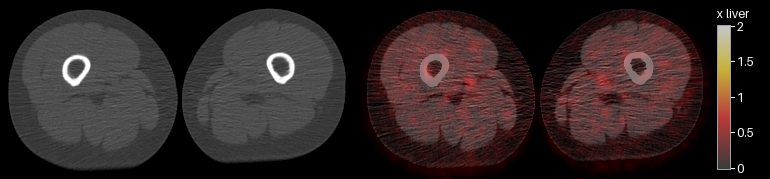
18F-FDG PET/CT, axial view (bone window); CT on the left, PET fused with CT on the right.
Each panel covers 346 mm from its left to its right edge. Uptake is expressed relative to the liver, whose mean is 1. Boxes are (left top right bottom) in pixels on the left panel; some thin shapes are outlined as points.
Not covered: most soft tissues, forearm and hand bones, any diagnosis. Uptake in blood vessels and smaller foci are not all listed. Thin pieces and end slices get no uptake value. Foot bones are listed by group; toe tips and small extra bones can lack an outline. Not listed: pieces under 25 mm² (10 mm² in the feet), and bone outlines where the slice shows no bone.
Thigh level.
[{"structure": "left femur", "location": "(266 51 295 84)", "uptake": "about 0.2 x liver"}, {"structure": "right femur", "location": "(61 53 90 87)", "uptake": "about 0.2 x liver"}]